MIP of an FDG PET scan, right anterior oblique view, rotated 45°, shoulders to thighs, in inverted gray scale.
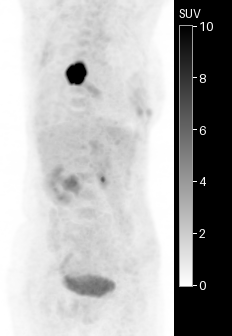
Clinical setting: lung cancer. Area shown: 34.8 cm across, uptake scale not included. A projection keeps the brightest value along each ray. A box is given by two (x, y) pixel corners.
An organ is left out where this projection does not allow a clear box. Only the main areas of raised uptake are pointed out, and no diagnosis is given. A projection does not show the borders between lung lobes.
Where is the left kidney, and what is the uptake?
At (81, 134)-(116, 192); peak SUV 6.3 in this picture.
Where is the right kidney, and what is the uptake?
At (40, 163)-(79, 209); peak SUV 5.1 in this picture.
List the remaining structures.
Urinary bladder: (60, 271)-(117, 299); peak SUV 5.9 in this picture
Liver: (35, 114)-(138, 188); projected value about SUV 2.0
A focus of increased uptake lies in the right lung field, in or next to the right upper lobe, at (64, 59)-(89, 86); peak above SUV 10, the top of the scale. A focus of increased uptake lies in the chest, right of the midline, at (82, 81)-(101, 98); peak SUV 3.6 in this picture.